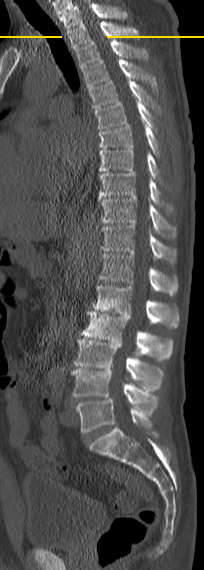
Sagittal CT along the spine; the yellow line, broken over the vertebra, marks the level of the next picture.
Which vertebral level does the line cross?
The line crosses the T2 vertebral body.
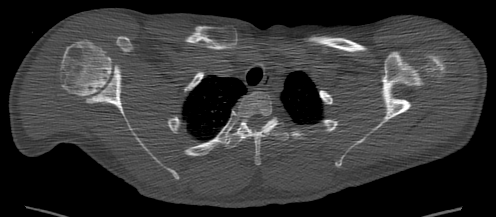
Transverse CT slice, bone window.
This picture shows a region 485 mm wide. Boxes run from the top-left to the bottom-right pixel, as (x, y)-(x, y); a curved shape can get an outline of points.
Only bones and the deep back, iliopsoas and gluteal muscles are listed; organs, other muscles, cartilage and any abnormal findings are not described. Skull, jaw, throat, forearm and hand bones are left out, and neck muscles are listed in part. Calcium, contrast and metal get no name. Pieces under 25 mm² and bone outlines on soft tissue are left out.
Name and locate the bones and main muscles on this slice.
Structures:
- T2 vertebra: (239, 92)-(271, 117) and (251, 122)-(276, 165)
- Part of T3: (225, 119)-(251, 148) and (272, 132)-(288, 140) and (263, 119)-(273, 128)
- Left 1st rib: (320, 90)-(332, 103)
- Left 2nd rib: (322, 119)-(338, 131)
- Left 3rd rib: (290, 129)-(305, 138)
- Right 1st rib: (185, 72)-(204, 92)
- Right 2nd rib: (168, 116)-(179, 132)
- Right 3rd rib: outline (233, 111) (237, 112) (238, 120) (223, 143) (215, 145) (207, 154) (185, 154) (183, 150) (214, 139) (227, 124)
- Left clavicle: (305, 36)-(366, 53)
- Right clavicle: (183, 26)-(236, 49)
- Left humerus: (415, 50)-(452, 86)
- Right humerus: (60, 40)-(113, 98)
- Left scapula: outline (392, 51) (399, 51) (404, 57) (414, 57) (412, 62) (425, 87) (400, 88) (399, 95) (412, 105) (352, 147) (337, 166) (336, 161) (347, 149) (383, 117) (379, 92) (383, 85) (385, 59)
- Right scapula: outline (121, 36) (126, 37) (132, 47) (125, 58) (125, 70) (121, 87) (121, 102) (125, 116) (147, 149) (163, 166) (174, 170) (177, 173) (177, 178) (158, 163) (143, 148) (129, 129) (121, 113) (113, 105) (86, 102) (88, 97) (99, 92) (110, 80) (113, 73) (114, 62) (122, 55) (116, 41) (117, 38)
- Left deep back muscles: (263, 138)-(295, 165)
- Right deep back muscles: (220, 139)-(253, 171)